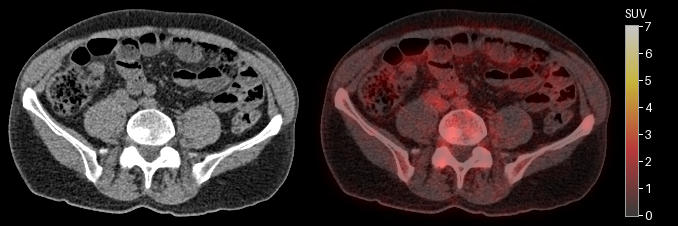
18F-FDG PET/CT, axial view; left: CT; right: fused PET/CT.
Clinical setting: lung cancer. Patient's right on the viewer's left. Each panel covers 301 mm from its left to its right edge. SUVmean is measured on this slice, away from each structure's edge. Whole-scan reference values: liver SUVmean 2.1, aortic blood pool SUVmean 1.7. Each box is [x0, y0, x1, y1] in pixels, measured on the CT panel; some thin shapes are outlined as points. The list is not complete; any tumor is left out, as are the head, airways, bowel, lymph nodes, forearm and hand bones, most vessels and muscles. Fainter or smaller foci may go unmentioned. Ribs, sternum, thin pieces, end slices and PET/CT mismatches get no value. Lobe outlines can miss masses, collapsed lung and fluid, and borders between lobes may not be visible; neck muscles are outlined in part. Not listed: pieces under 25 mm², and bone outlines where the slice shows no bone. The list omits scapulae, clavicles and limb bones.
Lower abdomen, at the iliac crests.
[{"structure": "left iliac artery", "location": "[145, 83, 156, 95]"}, {"structure": "right iliac artery", "location": "[116, 90, 127, 101]"}, {"structure": "left iliac vein", "location": "[140, 97, 158, 107]"}, {"structure": "right iliac vein", "location": "[123, 99, 136, 112]"}, {"structure": "left deep back muscles", "location": "[156, 171, 193, 203]", "uptake": "SUVmean 0.8"}, {"structure": "right deep back muscles", "location": "[102, 159, 142, 198]", "uptake": "SUVmean 0.7"}, {"structure": "left gluteus medius", "location": "outline 262,142 267,143 265,149 252,163 216,175 216,168 226,157", "uptake": "SUVmean 0.4"}, {"structure": "right gluteus medius", "location": "outline 31,116 42,120 52,133 76,150 82,160 81,172 75,172 49,150 35,132", "uptake": "SUVmean 0.5"}, {"structure": "left psoas", "location": "[182, 107, 219, 146]", "uptake": "SUVmean 0.7"}, {"structure": "right psoas", "location": "[85, 97, 124, 139]", "uptake": "SUVmean 0.7"}, {"structure": "right iliacus", "location": "[57, 123, 85, 141]"}, {"structure": "left hip bone", "location": "outline 278,115 283,121 275,134 223,158 205,181 196,183 193,165 202,162 206,156 217,155 255,138", "uptake": "SUVmean 1.3"}, {"structure": "right hip bone", "location": "outline 28,87 33,90 42,111 57,127 93,150 100,167 99,177 94,183 87,178 77,148 55,134 30,109 24,108 23,93", "uptake": "SUVmean 1.3"}, {"structure": "vertebra", "location": "[126, 110, 174, 144] and outline 132,153 136,153 147,164 166,153 174,166 157,167 149,179 149,186 146,187 143,170 137,164 126,164", "uptake": "SUVmean 1.9"}]